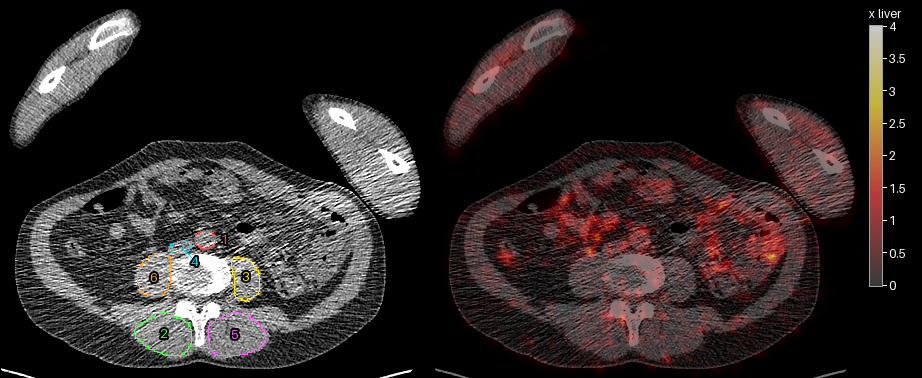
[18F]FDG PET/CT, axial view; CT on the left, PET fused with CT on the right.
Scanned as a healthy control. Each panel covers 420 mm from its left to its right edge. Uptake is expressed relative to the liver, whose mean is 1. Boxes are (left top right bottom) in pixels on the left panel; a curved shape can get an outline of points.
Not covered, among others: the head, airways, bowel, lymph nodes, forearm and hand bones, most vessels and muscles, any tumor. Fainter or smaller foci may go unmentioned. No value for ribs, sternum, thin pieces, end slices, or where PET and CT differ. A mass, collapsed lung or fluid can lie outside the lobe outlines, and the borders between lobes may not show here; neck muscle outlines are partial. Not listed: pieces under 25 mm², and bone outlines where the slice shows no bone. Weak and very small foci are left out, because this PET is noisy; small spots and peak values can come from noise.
Abdominal level.
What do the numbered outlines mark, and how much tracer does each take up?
1: aorta, mean uptake 0.6 times the liver's
2: right deep back muscles, mean uptake 0.3 times the liver's
3: left psoas, mean uptake 0.2 times the liver's
4: inferior vena cava
5: left deep back muscles, mean uptake 0.2 times the liver's
6: right psoas, mean uptake 0.2 times the liver's
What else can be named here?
Vertebrae (parts of two levels): (183 255 230 294) and (180 302 218 345) and (177 302 181 315); mean uptake 0.5 times the liver's